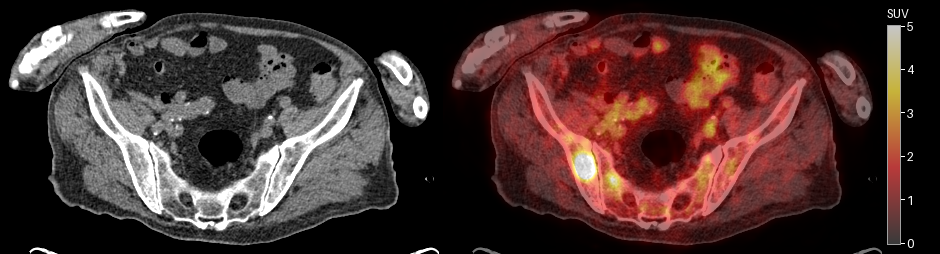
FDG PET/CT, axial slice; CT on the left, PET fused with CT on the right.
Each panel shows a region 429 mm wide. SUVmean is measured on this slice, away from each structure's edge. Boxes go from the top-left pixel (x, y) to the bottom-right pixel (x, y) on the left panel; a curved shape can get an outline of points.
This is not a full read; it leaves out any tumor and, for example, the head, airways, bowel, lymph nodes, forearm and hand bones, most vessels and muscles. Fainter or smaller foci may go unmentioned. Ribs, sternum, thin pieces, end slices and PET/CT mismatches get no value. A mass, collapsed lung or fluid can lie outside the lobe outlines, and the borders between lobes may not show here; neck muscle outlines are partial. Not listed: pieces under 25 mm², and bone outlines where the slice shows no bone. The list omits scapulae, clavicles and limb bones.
The slice passes through the pelvis.
Outlined structures:
- Left iliac artery: (280, 97) to (290, 106)
- Right iliac artery: (163, 98) to (213, 120) and (152, 121) to (162, 134); SUVmean about 2.5
- Left iliac vein: (260, 124) to (273, 137)
- Right iliac vein: (164, 123) to (173, 133)
- Left gluteus maximus: (269, 174) to (364, 222); SUVmean about 0.8
- Right gluteus maximus: outline (86, 164) (142, 201) (154, 216) (129, 210) (89, 190) (81, 179) (81, 167); SUVmean about 0.7
- Left gluteus medius: (300, 110) to (382, 179); SUVmean about 0.9
- Right gluteus medius: outline (63, 97) (70, 100) (74, 114) (83, 125) (122, 161) (128, 172) (125, 180) (111, 176) (96, 163) (84, 159) (64, 139) (57, 122) (57, 103); SUVmean about 0.9
- Left gluteus minimus: outline (361, 92) (365, 92) (370, 101) (367, 116) (353, 131) (327, 148) (315, 151) (318, 144) (345, 125); SUVmean about 0.7
- Right gluteus minimus: outline (75, 84) (79, 84) (86, 106) (116, 144) (116, 149) (107, 145) (78, 114) (72, 100); SUVmean about 0.9
- Left iliopsoas: outline (346, 81) (350, 83) (347, 88) (334, 100) (327, 116) (313, 128) (299, 136) (289, 136) (284, 131) (278, 122) (278, 115) (284, 107) (305, 110) (327, 103); SUVmean about 1.3
- Right iliopsoas: (101, 83) to (153, 133); SUVmean about 1.5
- Left hip bone: outline (358, 78) (362, 83) (344, 125) (308, 152) (285, 193) (273, 208) (263, 214) (264, 198) (278, 162) (278, 147) (324, 120) (338, 98); SUVmean about 1.7
- Right hip bone: outline (80, 70) (85, 70) (99, 84) (114, 117) (148, 144) (157, 208) (155, 206) (152, 210) (141, 199) (120, 146) (92, 113); SUVmean about 1.8 outside the focus
- Sacrum: (151, 146) to (277, 230); SUVmean about 2.2
A focus of increased uptake lies in the right hip bone, at (131, 153) to (152, 179); peak over SUV 5, where the scale ends.